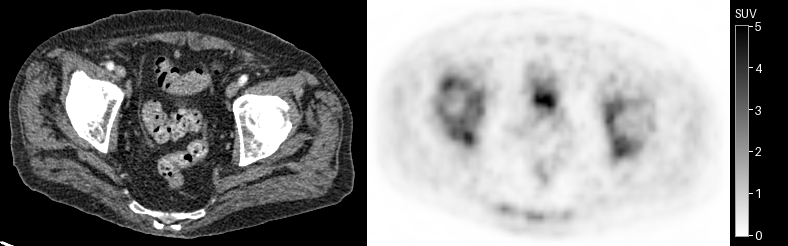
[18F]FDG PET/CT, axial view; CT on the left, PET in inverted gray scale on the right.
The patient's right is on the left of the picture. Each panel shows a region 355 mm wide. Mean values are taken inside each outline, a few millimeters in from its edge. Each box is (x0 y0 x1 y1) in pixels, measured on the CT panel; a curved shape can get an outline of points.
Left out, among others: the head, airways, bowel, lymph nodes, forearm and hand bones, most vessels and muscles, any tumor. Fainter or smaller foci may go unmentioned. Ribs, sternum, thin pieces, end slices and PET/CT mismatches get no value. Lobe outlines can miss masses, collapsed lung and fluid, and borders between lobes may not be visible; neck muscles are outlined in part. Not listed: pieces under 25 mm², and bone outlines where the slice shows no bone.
Pelvic level.
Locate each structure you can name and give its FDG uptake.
Left external iliac or femoral artery: (239 74 248 85). Right external iliac or femoral artery: (106 61 114 70). Left external iliac or femoral vein at (226 81 238 96). Right external iliac or femoral vein at (115 66 125 77). The left gluteus maximus is at (215 172 328 216), SUVmean 0.6. Right gluteus maximus, outline 32,149 47,157 65,158 74,163 122,195 129,210 119,213 69,185 36,173 30,159, SUVmean 0.6. Left gluteus medius (287 117 335 173): SUVmean 0.7. The right gluteus medius is at (21 83 57 148), SUVmean 0.8. Left gluteus minimus, outline 310,109 319,112 311,136 285,161 275,162 290,138 303,127, SUVmean 0.6. Right gluteus minimus, outline 47,75 51,77 55,99 78,139 67,136 47,111 41,94 42,80, SUVmean 0.8. Left iliopsoas, (252 75 306 94), SUVmean 0.8. Right iliopsoas (61 54 111 79): SUVmean 1.1. Left ilium and acetabulum (233 94 291 165): SUVmean 2.3. The right ilium and acetabulum are at (66 71 123 151), SUVmean 2.6. Sacrum: outline 133,202 149,211 164,214 189,214 199,209 205,213 198,217 183,217 178,228 173,228 172,222 163,221 162,227 158,228 153,224 154,216 138,213 130,207. The left femur is at (264 112 279 128).
There is increased uptake at (168 94 185 106) (peak above SUV 5, the top of the scale).